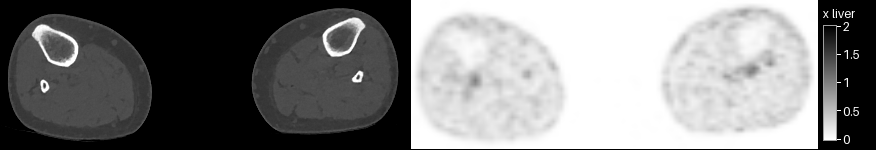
[18F]FDG PET/CT, transverse slice (bone window); CT on the left, PET in inverted gray scale on the right.
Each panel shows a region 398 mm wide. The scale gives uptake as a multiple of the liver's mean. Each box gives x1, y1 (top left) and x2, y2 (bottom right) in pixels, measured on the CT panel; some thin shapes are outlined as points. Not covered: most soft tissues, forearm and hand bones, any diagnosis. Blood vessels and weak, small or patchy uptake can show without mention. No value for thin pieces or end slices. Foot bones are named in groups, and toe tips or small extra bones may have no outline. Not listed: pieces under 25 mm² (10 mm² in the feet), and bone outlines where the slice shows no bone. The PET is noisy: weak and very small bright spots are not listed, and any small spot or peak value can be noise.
Lower legs.
The left fibula is at x1=351 y1=70 x2=363 y2=82. Right fibula at x1=40 y1=79 x2=49 y2=92. Left tibia x1=322 y1=16 x2=364 y2=56: mean uptake 0.1 times the liver's. Right tibia, x1=32 y1=23 x2=79 y2=67, mean uptake 0.1 times the liver's.